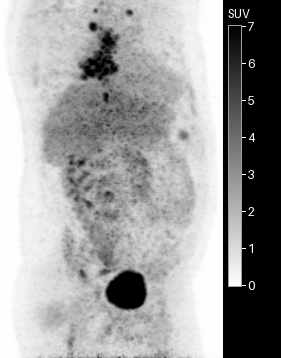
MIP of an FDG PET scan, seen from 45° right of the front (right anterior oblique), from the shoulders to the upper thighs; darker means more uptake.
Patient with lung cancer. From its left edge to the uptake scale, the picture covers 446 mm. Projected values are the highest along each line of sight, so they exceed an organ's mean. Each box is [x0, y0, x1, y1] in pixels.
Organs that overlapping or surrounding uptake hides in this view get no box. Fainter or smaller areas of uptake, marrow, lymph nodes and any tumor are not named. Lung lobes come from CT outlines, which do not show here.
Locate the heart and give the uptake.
At [100, 57, 185, 106]; peak SUV 3.9 in this picture.
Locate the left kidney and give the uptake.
At [115, 144, 158, 208]; peak SUV 4.9 in this picture.
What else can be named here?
Urinary bladder: [103, 269, 148, 312]; peak over SUV 7, where the scale ends
Right kidney: [59, 147, 111, 214]; peak SUV 6.9 in this picture
Liver: [38, 74, 179, 174]; projected value about SUV 3.3
Increased uptake in the chest covers [77, 24, 120, 84] (peak over SUV 7, where the scale ends). A focus of increased uptake lies in the lower chest or upper abdomen, near the midline, at [101, 91, 109, 104]; peak over SUV 7, where the scale ends. There is a focus of increased uptake in the lower neck or upper chest, left of the midline (peak SUV 6.2 in this picture), at [125, 8, 134, 16]. There is a focus of increased uptake over the spine (peak SUV 6.0 in this picture), at [102, 189, 114, 202]. A focus of increased uptake lies over the right hip bone, at [79, 269, 86, 277]; peak SUV 5.3 in this picture. There is a focus of increased uptake over the spine (peak SUV 4.7 in this picture), at [98, 128, 104, 134].
Further increased uptake at [102, 257, 112, 267] and [99, 268, 111, 274] (brightest of these: peak SUV 5.3 in this picture) lies outside the named organs, though on this projection it may overlap them.